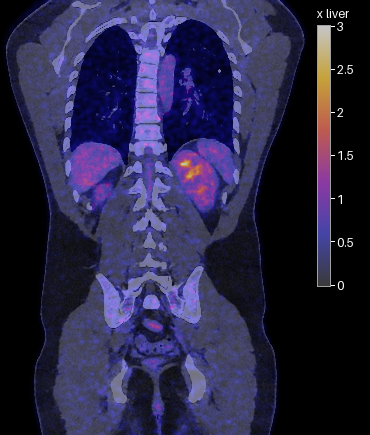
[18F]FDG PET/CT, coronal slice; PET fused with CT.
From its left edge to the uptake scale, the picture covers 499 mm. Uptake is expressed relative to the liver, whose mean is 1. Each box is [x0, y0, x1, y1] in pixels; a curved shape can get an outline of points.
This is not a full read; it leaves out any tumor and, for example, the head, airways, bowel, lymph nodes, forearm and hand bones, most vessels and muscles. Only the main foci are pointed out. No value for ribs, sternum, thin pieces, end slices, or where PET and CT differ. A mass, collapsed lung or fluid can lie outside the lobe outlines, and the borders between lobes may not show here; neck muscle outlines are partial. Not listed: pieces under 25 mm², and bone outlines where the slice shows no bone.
The plane lies in the back part of the trunk.
On this slice:
Left kidney: [175, 149, 218, 208]; mean uptake 1.4 times the liver's
Liver: [71, 141, 120, 190]; here 0.9 times the whole liver's mean
Left lower lobe: [164, 47, 233, 159]; mean uptake 0.4 times the liver's
Right lower lobe: [70, 57, 135, 161]; mean uptake 0.4 times the liver's
Left upper lobe: [168, 19, 231, 80]; mean uptake 0.3 times the liver's
Right upper lobe: [84, 25, 134, 60]; mean uptake 0.3 times the liver's
Spleen: [197, 139, 232, 181]; mean uptake 0.8 times the liver's
Aorta: [158, 55, 174, 110]; mean uptake 0.8 times the liver's
Left deep back muscles: [155, 207, 196, 275] and [155, 0, 174, 19]; mean uptake 0.3 times the liver's
Right deep back muscles: [100, 211, 143, 284] and [127, 0, 148, 25]; mean uptake 0.3 times the liver's
Left gluteus maximus: [200, 301, 254, 434]; mean uptake 0.2 times the liver's
Right gluteus maximus: [56, 304, 111, 434]; mean uptake 0.2 times the liver's
Left gluteus medius: [200, 274, 218, 319]; mean uptake 0.2 times the liver's
Right gluteus medius: [87, 280, 104, 330]; mean uptake 0.2 times the liver's
Left ilium: [182, 265, 202, 323]; mean uptake 0.5 times the liver's
Left hip bone: [185, 355, 205, 401]; mean uptake 0.2 times the liver's
Right ilium: [96, 272, 121, 326]; mean uptake 0.6 times the liver's
Right ischium: [110, 360, 126, 403]; mean uptake 0.2 times the liver's
Sacrum: [160, 281, 183, 316] and [119, 286, 140, 320] and [142, 295, 159, 308]; mean uptake 0.6 times the liver's
Left scapula: outline 221,0 224,0 226,5 230,6 237,14 240,24 238,34 240,38 251,47 251,50 247,54 245,54 238,39 238,19 236,18 233,10 224,5
Right scapula: outline 75,0 85,4 94,4 97,1 98,3 84,9 79,18 70,27 57,73 52,60 62,50 68,27 80,13 79,6 73,4; mean uptake 0.3 times the liver's
Vertebrae (parts of 17 levels): [149, 0, 153, 1] and [149, 9, 154, 16] and [141, 14, 174, 30] and [131, 15, 135, 21] and [138, 30, 146, 39] and [156, 30, 163, 46] and [140, 47, 159, 63] and [138, 62, 157, 76] and [135, 77, 155, 90] and [135, 92, 156, 105] and [135, 107, 159, 121] and [135, 124, 160, 138] and [133, 141, 160, 154] and [133, 160, 140, 170] and [155, 160, 162, 170] and [129, 177, 145, 206] and [152, 177, 169, 204] and [133, 197, 139, 209] and [158, 197, 165, 209] and [138, 209, 159, 229] and [161, 221, 165, 229] and [133, 222, 137, 230] and [144, 231, 154, 246] and [161, 245, 165, 249] and [140, 252, 165, 266] and [131, 271, 167, 286]; mean uptake 0.7 times the liver's
Right ribs: outline 117,17 126,21 105,26 86,40 96,27 102,25 104,22 116,19 and [129, 31, 137, 38] and [135, 45, 140, 53] and [74, 52, 83, 65] and [69, 71, 76, 80] and [68, 86, 75, 95] and [65, 101, 72, 113] and [65, 117, 69, 130] and [63, 137, 68, 150] and [129, 142, 132, 150] and [65, 161, 69, 175] and [124, 166, 132, 175] and [73, 190, 78, 201] and [86, 204, 91, 209]
Left ribs: [174, 16, 184, 25] and [216, 30, 228, 44] and [163, 34, 170, 41] and [160, 46, 163, 55] and [228, 52, 235, 63] and [232, 71, 239, 79] and [233, 86, 241, 95] and [233, 101, 239, 113] and [232, 117, 238, 131] and [233, 140, 238, 154] and [161, 145, 165, 150] and [163, 166, 171, 175] and [233, 170, 238, 183] and [222, 192, 226, 203]
Increased uptake in or close to the left kidney lies at [180, 160, 189, 165], [186, 170, 193, 178] and [196, 166, 198, 173]; brightest of these: peak above 3 times the liver's mean, the top of the scale.